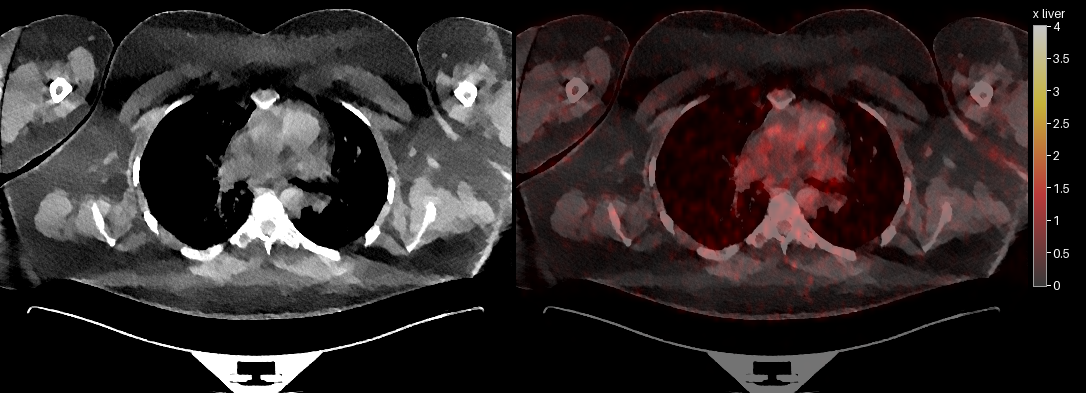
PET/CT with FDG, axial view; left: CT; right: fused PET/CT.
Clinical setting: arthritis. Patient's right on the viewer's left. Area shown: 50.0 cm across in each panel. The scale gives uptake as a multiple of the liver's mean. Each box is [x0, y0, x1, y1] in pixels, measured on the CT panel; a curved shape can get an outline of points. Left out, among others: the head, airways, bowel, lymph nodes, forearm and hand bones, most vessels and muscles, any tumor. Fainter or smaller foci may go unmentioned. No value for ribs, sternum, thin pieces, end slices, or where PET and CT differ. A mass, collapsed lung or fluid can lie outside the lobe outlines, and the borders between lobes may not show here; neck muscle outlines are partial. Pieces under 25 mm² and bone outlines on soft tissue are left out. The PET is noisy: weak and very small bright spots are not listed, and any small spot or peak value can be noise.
Thoracic level.
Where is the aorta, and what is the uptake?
At [253, 123, 283, 147] and [281, 187, 304, 211]; about 0.9 x liver.
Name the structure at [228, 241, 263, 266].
Right paraspinal muscles, about 0.3 x liver.
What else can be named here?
Left ribs: [340, 101, 368, 124] and [388, 175, 393, 201] and outline 286,219 309,241 336,250 340,257 335,260 300,244 284,227 and [366, 226, 379, 243]
Right scapula: [92, 204, 114, 243]
Pulmonary artery: [221, 159, 277, 183]; about 0.7 x liver
Vertebrae (parts of two levels): outline 264,194 277,198 283,207 281,228 295,238 297,248 280,239 265,242 258,237 253,237 244,246 236,243 239,237 255,228 253,204 and [265, 243, 271, 254]
Pulmonary trunk: [281, 107, 316, 151]; about 0.8 x liver
Lower lobe of the right lung: [147, 187, 252, 249]; about 0.4 x liver
Left paraspinal muscles: [274, 244, 307, 268]; about 0.2 x liver
Left scapula: outline 430,203 435,206 435,219 424,230 420,243 412,249 408,249 408,246 421,231
Upper lobe of the left lung: [318, 97, 387, 240]; about 0.3 x liver
Right humerus: [49, 77, 69, 100]; about 0.4 x liver
Lower lobe of the left lung: [293, 207, 350, 248]; about 0.3 x liver
Upper lobe of the right lung: [178, 92, 255, 163] and [206, 181, 217, 188]; about 0.3 x liver
Middle lobe of the right lung: [140, 108, 214, 199]; about 0.3 x liver
Right ribs: [166, 98, 188, 112] and [134, 155, 139, 183] and [143, 210, 157, 232] and outline 250,216 251,228 237,242 228,244 211,258 200,260 188,257 178,249 188,247 192,250 205,250 220,246 234,236
Left humerus: [456, 80, 478, 105]; about 0.3 x liver